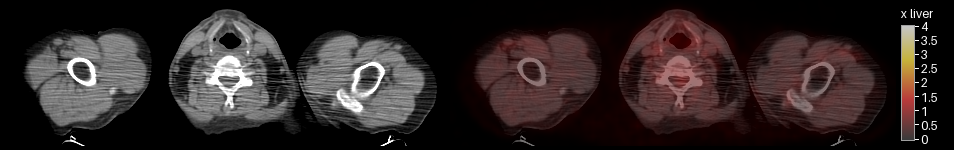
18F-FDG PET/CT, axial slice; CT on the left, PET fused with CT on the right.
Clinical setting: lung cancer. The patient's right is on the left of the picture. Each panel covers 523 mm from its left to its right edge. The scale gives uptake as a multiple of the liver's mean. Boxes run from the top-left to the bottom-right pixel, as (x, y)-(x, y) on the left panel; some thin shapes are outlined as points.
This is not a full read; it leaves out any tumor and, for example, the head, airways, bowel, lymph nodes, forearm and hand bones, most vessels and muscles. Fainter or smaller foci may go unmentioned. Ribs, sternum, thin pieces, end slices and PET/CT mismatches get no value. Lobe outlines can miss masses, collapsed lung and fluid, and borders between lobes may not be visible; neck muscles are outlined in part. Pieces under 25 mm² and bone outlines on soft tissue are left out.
Middle of the neck.
Left paraspinal muscles (part), (236, 90)-(253, 108), about 0.5 x liver. Right paraspinal muscles (part) at (202, 92)-(218, 108). The left humerus is at (350, 62)-(383, 98), about 0.2 x liver. Right humerus (68, 58)-(95, 86): about 0.3 x liver. Left scapula at (337, 90)-(362, 112). The cervical vertebra is at outline (225, 57) (235, 58) (244, 66) (241, 69) (243, 73) (253, 72) (247, 76) (251, 84) (240, 86) (231, 96) (232, 107) (225, 103) (227, 95) (217, 84) (206, 82) (204, 73) (213, 73) (215, 70) (212, 66).